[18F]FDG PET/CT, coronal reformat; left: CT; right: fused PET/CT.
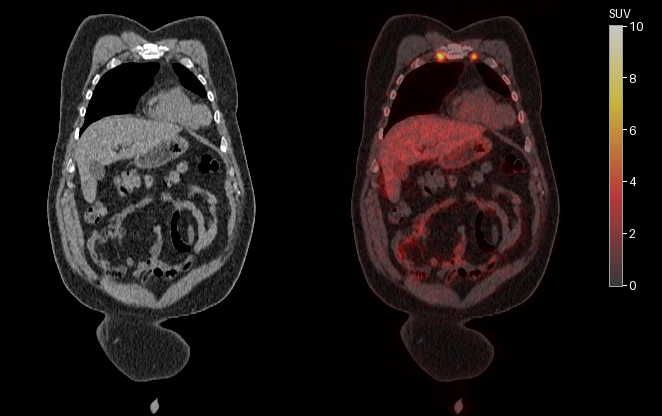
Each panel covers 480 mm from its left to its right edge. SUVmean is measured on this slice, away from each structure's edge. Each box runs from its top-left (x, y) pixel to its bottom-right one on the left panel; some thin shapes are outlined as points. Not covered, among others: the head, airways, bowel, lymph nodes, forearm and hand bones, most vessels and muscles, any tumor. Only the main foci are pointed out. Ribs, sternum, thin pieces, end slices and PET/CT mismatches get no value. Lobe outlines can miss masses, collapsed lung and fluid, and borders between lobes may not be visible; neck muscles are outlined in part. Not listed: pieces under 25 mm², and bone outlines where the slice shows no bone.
The plane lies in the front part of the trunk.
| Structure | Location | Uptake |
|---|---|---|
| gallbladder | (88, 161) to (104, 179) | mean SUV 2.1, similar to the liver |
| liver | (75, 116) to (179, 203) | mean SUV 2.4 |
| middle lobe of the right lung | (80, 84) to (149, 132) | mean SUV 0.3, well below the liver |
| upper lobe of the left lung | (173, 64) to (206, 96) | mean SUV 0.3, well below the liver |
| upper lobe of the right lung | (98, 64) to (157, 83) | mean SUV 0.3, well below the liver |
| stomach with its contents | (133, 137) to (187, 168) | mean SUV 1.8, below the liver |
| heart muscle | (196, 107) to (210, 125) | - |
| right ventricle | (148, 86) to (197, 128) | mean SUV 1.3, below the liver |
| sternum | (141, 45) to (160, 57) | - |
| right ribs | (108, 58) to (113, 66) and (92, 75) to (99, 83) and (86, 90) to (91, 98) and (80, 107) to (85, 115) and (74, 127) to (78, 138) and (67, 159) to (72, 170) | - |
| left ribs | (189, 60) to (191, 66) and (198, 75) to (205, 83) and (208, 92) to (212, 100) and (214, 111) to (218, 123) and (221, 137) to (226, 151) | - |
Focal uptake in the chest, right of the midline, next to the sternum and the upper lobe of the right lung, at (131, 52) to (141, 61): SUV up to 9.0 here. Focal uptake in the chest, left of the midline, at (166, 52) to (173, 59): SUV up to 7.2 here.